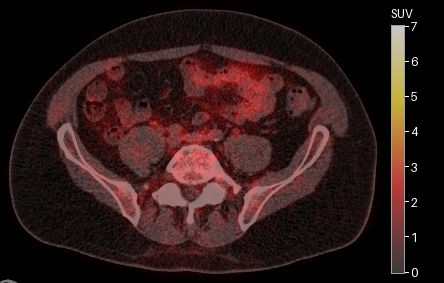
[18F]FDG PET/CT, axial slice; PET fused with CT.
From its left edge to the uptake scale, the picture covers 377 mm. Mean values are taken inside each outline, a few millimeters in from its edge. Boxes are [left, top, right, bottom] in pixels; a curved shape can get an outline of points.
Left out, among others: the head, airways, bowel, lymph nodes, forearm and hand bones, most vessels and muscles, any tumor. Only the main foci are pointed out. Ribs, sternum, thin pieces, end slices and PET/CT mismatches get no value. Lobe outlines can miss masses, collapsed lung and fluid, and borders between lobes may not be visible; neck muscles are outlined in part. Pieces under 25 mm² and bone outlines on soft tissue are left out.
Pelvis.
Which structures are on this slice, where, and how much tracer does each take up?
Anatomy and uptake:
Left iliac artery: [207, 129, 223, 141]
Right iliac artery: [169, 124, 182, 135]
Left iliac vein: [183, 132, 206, 143]
Right common iliac vein: [167, 136, 179, 148]
Left deep back muscles: [200, 207, 237, 245]; SUVmean about 0.7
Right deep back muscles: [143, 202, 185, 241]; SUVmean about 0.7
Left gluteus medius: outline 326,149 329,152 328,168 316,188 285,208 263,217 261,210 264,205 303,175; SUVmean about 0.6
Right gluteus medius: outline 63,159 99,182 114,199 115,209 110,209 76,184 64,169; SUVmean about 0.5
Left psoas: [223, 135, 268, 171]; SUVmean about 0.7
Left iliacus: outline 306,138 308,144 305,154 293,171 269,183 257,183 261,176 283,167; SUVmean about 0.5
Right psoas: [120, 127, 163, 172]; SUVmean about 0.9
Right iliacus: outline 81,144 111,169 117,177 109,177 93,168 81,152
Left ilium: outline 318,124 328,130 328,137 316,160 273,192 263,202 256,220 243,231 238,216 246,193 257,185 263,187 288,178 303,161; SUVmean about 1.1
Right ilium: outline 64,122 71,125 77,148 93,169 112,181 131,185 140,210 136,225 123,214 103,184 67,157 58,141 58,129; SUVmean about 1.1
Sacrum: [233, 185, 240, 192]
Vertebra: [167, 145, 234, 184] and [160, 189, 183, 204] and outline 204,189 214,193 220,201 206,203 202,206 193,206 191,221 187,220 190,211 189,204 196,202 203,195; SUVmean about 1.8